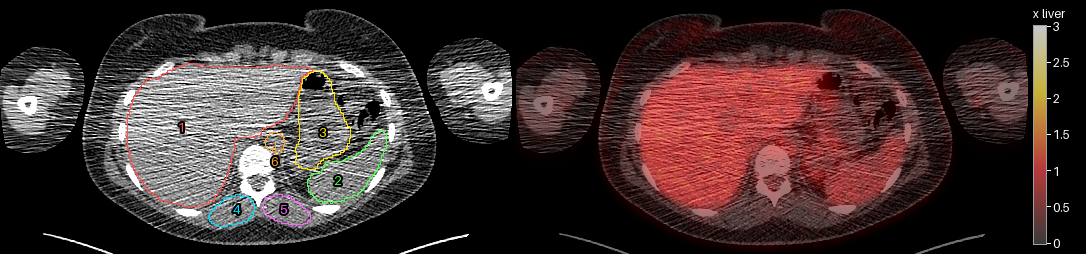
18F-FDG PET/CT, transverse slice; left: CT; right: fused PET/CT.
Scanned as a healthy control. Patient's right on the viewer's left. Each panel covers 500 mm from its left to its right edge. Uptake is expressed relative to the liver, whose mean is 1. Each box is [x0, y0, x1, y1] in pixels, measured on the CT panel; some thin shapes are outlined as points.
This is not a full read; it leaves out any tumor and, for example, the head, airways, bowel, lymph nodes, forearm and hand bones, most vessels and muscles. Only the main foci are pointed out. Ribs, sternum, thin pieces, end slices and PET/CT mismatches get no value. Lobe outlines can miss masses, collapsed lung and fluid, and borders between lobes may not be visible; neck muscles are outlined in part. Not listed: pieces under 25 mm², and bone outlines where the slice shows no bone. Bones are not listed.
Abdominal level.
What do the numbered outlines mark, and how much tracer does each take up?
1: liver, mean uptake on this slice 1.0 times the whole liver's mean
2: spleen, about 0.8 x liver
3: stomach with its contents, about 0.6 x liver
4: right paraspinal muscles, about 0.2 x liver
5: left paraspinal muscles, about 0.2 x liver
6: aorta, about 0.7 x liver
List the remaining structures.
IVC: [235, 138, 243, 145]